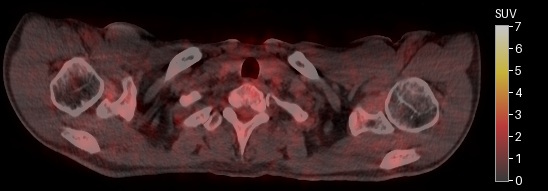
FDG PET/CT, axial view; fused image.
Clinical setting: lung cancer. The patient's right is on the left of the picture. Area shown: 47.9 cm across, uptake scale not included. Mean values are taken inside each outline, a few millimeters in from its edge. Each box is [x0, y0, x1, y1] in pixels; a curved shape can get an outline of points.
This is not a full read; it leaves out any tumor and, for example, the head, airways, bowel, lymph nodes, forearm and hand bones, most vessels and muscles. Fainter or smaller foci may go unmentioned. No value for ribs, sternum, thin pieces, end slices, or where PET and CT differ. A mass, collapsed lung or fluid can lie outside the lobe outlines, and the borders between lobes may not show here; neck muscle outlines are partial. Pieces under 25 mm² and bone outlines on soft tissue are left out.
Level of the thoracic inlet.
Left thyroid lobe: [259, 60, 274, 78]. Right thyroid lobe at [228, 60, 242, 72]. Left deep back muscles, [249, 128, 280, 159], SUVmean 0.6. Right deep back muscles, [206, 125, 234, 156], SUVmean 0.6. The left clavicle is at [288, 52, 318, 80], SUVmean 0.5. Right clavicle [164, 47, 201, 81]: SUVmean 0.3. The left humerus is at [385, 77, 438, 133], SUVmean 0.4. Right humerus [50, 57, 103, 116]: SUVmean 0.5. Left scapula, [349, 105, 394, 136] and [380, 149, 418, 169], SUVmean 1.1. Right scapula, [93, 78, 135, 121] and [62, 127, 99, 152], SUVmean 1.1. Vertebrae (parts of two levels), [223, 83, 268, 153] and [224, 108, 234, 113] and [204, 113, 220, 130], SUVmean 1.7. Right ribs: [180, 93, 200, 105] and [184, 107, 210, 125]. Left rib: outline 268,95 282,103 297,105 307,116 302,121 296,120 276,102 268,103.